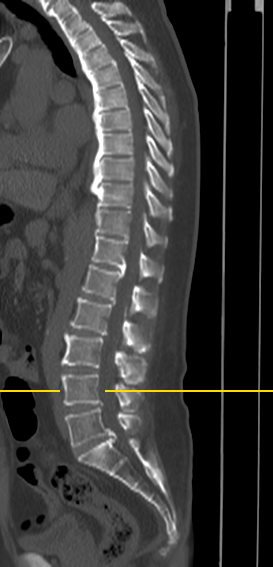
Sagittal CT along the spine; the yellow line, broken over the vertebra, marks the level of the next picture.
Level: L4.
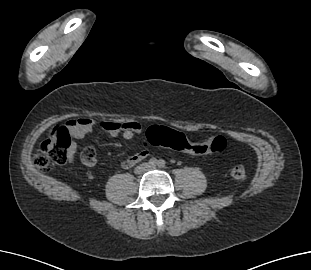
Axial CT, soft-tissue window.
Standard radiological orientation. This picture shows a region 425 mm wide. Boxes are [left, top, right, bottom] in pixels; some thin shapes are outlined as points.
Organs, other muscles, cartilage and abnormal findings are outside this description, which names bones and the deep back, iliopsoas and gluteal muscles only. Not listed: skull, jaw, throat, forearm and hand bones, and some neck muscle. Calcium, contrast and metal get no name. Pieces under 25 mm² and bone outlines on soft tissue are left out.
| Structure | Location |
|---|---|
| L4 vertebra | outline 154,170 163,171 169,175 173,190 150,194 145,197 146,200 154,207 160,207 171,195 180,200 175,200 171,206 163,209 160,213 160,224 157,222 157,214 150,207 126,206 136,201 143,174 |
| left deep back muscles | [165, 203, 209, 234] |
| right deep back muscles | [107, 211, 156, 237] |
| left psoas | [174, 168, 204, 194] |
| right psoas | [107, 173, 136, 202] |